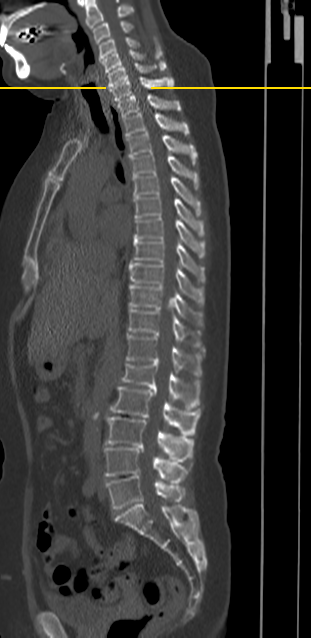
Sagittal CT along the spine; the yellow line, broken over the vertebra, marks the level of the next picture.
Level: C7.
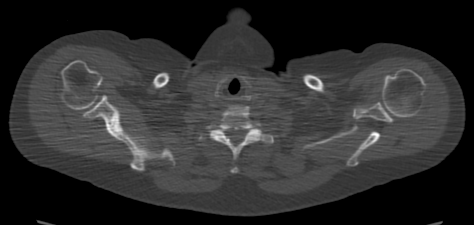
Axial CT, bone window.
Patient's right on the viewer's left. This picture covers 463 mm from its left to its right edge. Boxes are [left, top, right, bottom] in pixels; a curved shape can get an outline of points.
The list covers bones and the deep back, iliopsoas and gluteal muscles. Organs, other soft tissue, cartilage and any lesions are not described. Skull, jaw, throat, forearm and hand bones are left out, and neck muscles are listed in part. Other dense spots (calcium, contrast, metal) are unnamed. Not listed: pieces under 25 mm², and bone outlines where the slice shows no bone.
C7 vertebra at [205, 107, 261, 160] and [230, 167, 238, 172]. The part of T1 is at [262, 134, 272, 143]. Left clavicle: [303, 74, 324, 92]. The right clavicle is at [153, 72, 169, 88]. Left humerus: [382, 69, 425, 117]. The right humerus is at [61, 60, 101, 110]. The left scapula is at outline 354,124 362,133 374,130 380,137 359,155 357,163 347,165 360,139 343,135 326,142 332,136 349,131 and [353, 102, 393, 122]. Right scapula: outline 101,95 122,109 120,119 127,129 144,137 139,139 149,140 141,145 147,145 144,146 157,154 161,152 159,150 167,149 172,158 154,157 145,162 144,169 132,167 127,146 106,131 104,121 100,117 83,116 83,111. The left deep back muscles (part) are at [242, 145, 269, 172]. Right deep back muscles (part) at [202, 144, 229, 170].